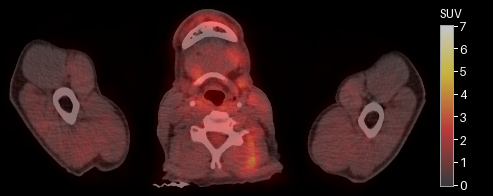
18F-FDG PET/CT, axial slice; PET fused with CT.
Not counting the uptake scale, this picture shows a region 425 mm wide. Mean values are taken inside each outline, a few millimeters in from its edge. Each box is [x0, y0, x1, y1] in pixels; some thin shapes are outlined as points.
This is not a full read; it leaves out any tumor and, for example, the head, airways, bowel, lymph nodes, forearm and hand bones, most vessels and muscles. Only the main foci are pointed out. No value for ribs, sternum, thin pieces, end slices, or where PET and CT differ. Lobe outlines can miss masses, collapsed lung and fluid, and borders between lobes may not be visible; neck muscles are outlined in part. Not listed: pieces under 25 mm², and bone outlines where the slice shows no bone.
Level of the middle cervical spine.
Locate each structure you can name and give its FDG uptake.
| Structure | Location | Uptake |
|---|---|---|
| left paraspinal muscles (part) | [225, 149, 244, 170] | mean SUV 1.7 |
| right paraspinal muscles (part) | [188, 152, 205, 168] | - |
| left humerus | [359, 103, 383, 138] | mean SUV 0.5 |
| right humerus | [53, 88, 79, 124] | mean SUV 0.5 |
| cervical vertebrae (parts of two levels) | [209, 111, 227, 118] and outline 206,116 216,125 231,119 235,122 232,131 247,131 241,136 241,144 228,145 219,154 219,167 216,161 215,167 211,167 211,151 204,142 191,136 191,126 205,128 203,119 | - |
Focal uptake at the level of the middle of the neck, left of the midline, next to the left paraspinal muscles and the spine, at [246, 134, 256, 169]: SUV up to 3.7 here. A focus of increased uptake lies at the level of the middle of the neck, left of the midline, in front of the spine, at [237, 80, 244, 88]; SUV up to 3.3 here. Focal uptake at the level of the middle of the neck, over 4 cm in front of the spine, at [232, 55, 240, 61]: SUV up to 2.9 here. Focal uptake at the level of the middle of the neck, right of the midline, in front of the spine, at [194, 70, 201, 81]: SUV up to 2.9 here. Focal uptake at the level of the middle of the neck, right of the midline, in front of the spine, at [196, 99, 206, 106]: SUV up to 2.9 here. There is a focus of increased uptake at the level of the middle of the neck, near the midline, next to the spine (SUV up to 2.9 here), at [221, 104, 232, 111].